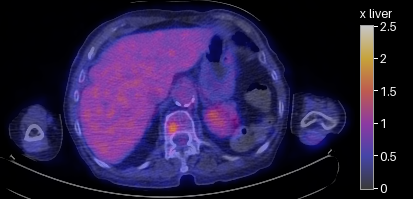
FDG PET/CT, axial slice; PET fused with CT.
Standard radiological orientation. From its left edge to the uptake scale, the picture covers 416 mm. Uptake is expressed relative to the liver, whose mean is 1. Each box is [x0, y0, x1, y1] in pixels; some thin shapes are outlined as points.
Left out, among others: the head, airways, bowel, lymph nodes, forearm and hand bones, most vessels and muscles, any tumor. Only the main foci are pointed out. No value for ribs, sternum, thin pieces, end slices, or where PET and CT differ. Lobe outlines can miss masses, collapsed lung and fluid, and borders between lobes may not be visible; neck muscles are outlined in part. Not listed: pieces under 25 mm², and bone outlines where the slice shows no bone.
Abdomen.
| Structure | Location | Uptake |
|---|---|---|
| left adrenal gland | [201, 98, 208, 106] | - |
| left kidney | [204, 110, 229, 135] | mean uptake 1.1 times the liver's |
| liver | [79, 28, 212, 162] | mean uptake on this slice 1.0 times the whole liver's mean |
| left upper lobe | [236, 33, 245, 38] | - |
| pancreas | [224, 102, 235, 112] | - |
| spleen | [229, 136, 250, 151] | - |
| stomach | [198, 35, 235, 101] | mean uptake 0.5 times the liver's |
| aorta | [172, 83, 195, 105] | mean uptake 0.8 times the liver's |
| inferior vena cava | [150, 92, 165, 102] | - |
| left deep back muscles | [190, 151, 232, 174] | mean uptake 0.3 times the liver's |
| right deep back muscles | [138, 159, 178, 178] | mean uptake 0.4 times the liver's |
| left humerus | [301, 111, 336, 129] | mean uptake 0.3 times the liver's |
| right humerus | [25, 124, 43, 141] | mean uptake 0.2 times the liver's |
| vertebrae (parts of two levels) | [164, 111, 209, 158] and [171, 148, 193, 171] | mean uptake 1.0 times the liver's |
| right ribs | [79, 70, 83, 81] and [74, 91, 77, 101] and [74, 121, 80, 135] and [94, 158, 108, 167] and [138, 162, 148, 168] | - |
| left ribs | [259, 56, 265, 62] and [272, 71, 277, 79] and [279, 101, 283, 114] and [257, 142, 268, 153] and [223, 156, 238, 160] | - |